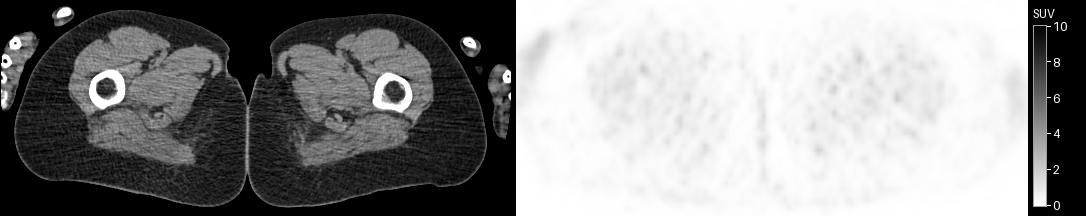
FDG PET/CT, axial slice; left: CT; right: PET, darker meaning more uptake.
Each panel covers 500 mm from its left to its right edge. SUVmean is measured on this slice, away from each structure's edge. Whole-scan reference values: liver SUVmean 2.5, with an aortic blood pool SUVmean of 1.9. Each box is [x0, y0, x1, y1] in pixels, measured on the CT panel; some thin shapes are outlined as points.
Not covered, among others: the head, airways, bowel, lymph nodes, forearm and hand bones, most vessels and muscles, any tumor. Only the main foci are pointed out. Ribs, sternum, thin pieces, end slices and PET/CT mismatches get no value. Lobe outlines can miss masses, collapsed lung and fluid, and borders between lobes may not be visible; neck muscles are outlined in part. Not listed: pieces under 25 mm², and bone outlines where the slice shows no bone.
Level of the upper thighs, below the pelvic bones.
Outlined structures:
- Left gluteus maximus: [308, 117, 405, 162]; mean SUV 0.5
- Right gluteus maximus: [94, 112, 185, 159]; mean SUV 0.5
- Left femur: [372, 73, 412, 111]; mean SUV 0.9
- Right femur: [89, 70, 124, 108]; mean SUV 1.0